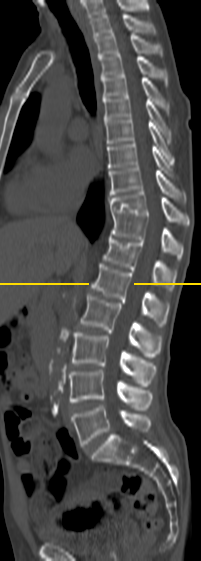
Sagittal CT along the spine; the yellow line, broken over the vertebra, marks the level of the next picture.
The line runs through the body of L1.
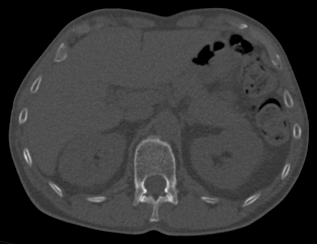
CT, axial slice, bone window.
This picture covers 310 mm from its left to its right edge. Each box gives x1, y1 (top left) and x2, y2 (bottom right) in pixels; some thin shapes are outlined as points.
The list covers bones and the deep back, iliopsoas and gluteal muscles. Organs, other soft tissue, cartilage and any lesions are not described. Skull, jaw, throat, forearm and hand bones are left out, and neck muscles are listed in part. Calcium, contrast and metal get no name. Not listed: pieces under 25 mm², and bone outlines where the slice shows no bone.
[{"structure": "part of T12", "location": "x1=141 y1=195 x2=169 y2=220"}, {"structure": "L1 vertebra", "location": "x1=133 y1=136 x2=179 y2=204"}, {"structure": "left 7th rib", "location": "x1=274 y1=56 x2=280 y2=67"}, {"structure": "left 8th rib", "location": "x1=284 y1=90 x2=293 y2=106"}, {"structure": "left 9th rib", "location": "x1=294 y1=124 x2=300 y2=137"}, {"structure": "left 10th rib", "location": "x1=281 y1=164 x2=289 y2=177"}, {"structure": "left 11th rib", "location": "x1=243 y1=193 x2=260 y2=206"}, {"structure": "left 12th rib", "location": "x1=201 y1=196 x2=217 y2=203"}, {"structure": "right 7th rib", "location": "x1=55 y1=48 x2=62 y2=61"}, {"structure": "right 8th rib", "location": "x1=30 y1=76 x2=42 y2=92"}, {"structure": "right 9th rib", "location": "x1=20 y1=108 x2=26 y2=123"}, {"structure": "right 10th rib", "location": "x1=24 y1=148 x2=31 y2=164"}, {"structure": "right 11th rib", "location": "x1=49 y1=182 x2=62 y2=195"}, {"structure": "right 12th rib", "location": "x1=87 y1=196 x2=105 y2=201"}, {"structure": "left deep back muscles", "location": "x1=163 y1=196 x2=232 y2=226"}, {"structure": "right deep back muscles", "location": "x1=76 y1=198 x2=148 y2=224"}]